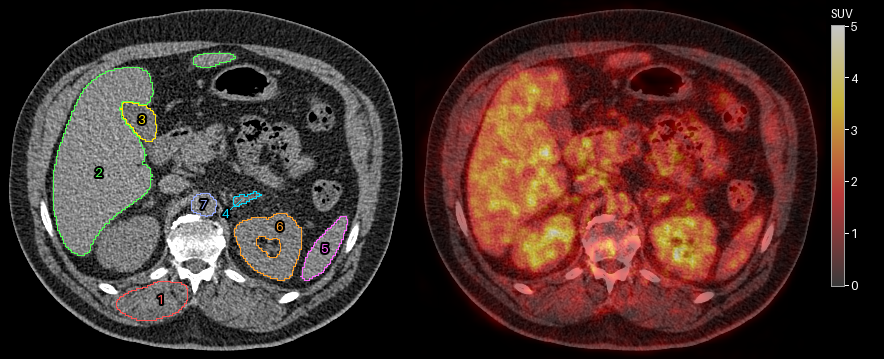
18F-FDG PET/CT, transverse slice; CT on the left, PET fused with CT on the right.
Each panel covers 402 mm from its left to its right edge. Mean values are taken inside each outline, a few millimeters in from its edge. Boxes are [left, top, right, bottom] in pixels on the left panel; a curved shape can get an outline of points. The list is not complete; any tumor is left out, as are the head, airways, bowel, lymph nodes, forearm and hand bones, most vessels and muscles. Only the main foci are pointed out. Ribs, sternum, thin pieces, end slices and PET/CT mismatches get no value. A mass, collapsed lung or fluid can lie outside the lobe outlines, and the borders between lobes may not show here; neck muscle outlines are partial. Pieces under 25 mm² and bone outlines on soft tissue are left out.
Abdomen.
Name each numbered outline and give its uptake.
1: right deep back muscles, SUVmean 1.0
2: liver, SUVmean 2.5
3: gallbladder, SUVmean 1.3
4: left adrenal gland
5: spleen, SUVmean 1.8
6: left kidney, SUVmean 2.8
7: aorta, SUVmean 2.2
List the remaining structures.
Right adrenal gland: [147, 200, 153, 206]
Right kidney: [96, 216, 159, 270]; SUVmean 3.0
Pancreas: [177, 125, 221, 170] and [256, 165, 281, 187]; SUVmean 2.0
Stomach: [211, 63, 276, 99]; SUVmean 0.6
Inferior vena cava: [159, 174, 187, 192]; SUVmean 1.9
Portal and splenic vein: [197, 148, 215, 161]
Left deep back muscles: [200, 281, 275, 326]; SUVmean 1.0
Vertebra: [168, 237, 224, 264] and [179, 268, 213, 292]; SUVmean 1.6
Right ribs: [40, 199, 50, 232] and [150, 267, 168, 278] and [99, 284, 115, 292]
Left ribs: [347, 224, 358, 250] and [224, 269, 246, 281] and [280, 291, 298, 301]
On PET there is increased uptake at [259, 248, 269, 259], in or next to the left kidney (peak SUV 4.9 in this picture). On PET there is increased uptake at [132, 229, 149, 237], in or next to the right kidney (peak above SUV 5, the top of the scale).